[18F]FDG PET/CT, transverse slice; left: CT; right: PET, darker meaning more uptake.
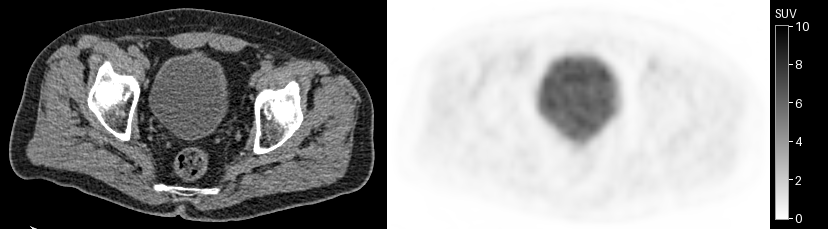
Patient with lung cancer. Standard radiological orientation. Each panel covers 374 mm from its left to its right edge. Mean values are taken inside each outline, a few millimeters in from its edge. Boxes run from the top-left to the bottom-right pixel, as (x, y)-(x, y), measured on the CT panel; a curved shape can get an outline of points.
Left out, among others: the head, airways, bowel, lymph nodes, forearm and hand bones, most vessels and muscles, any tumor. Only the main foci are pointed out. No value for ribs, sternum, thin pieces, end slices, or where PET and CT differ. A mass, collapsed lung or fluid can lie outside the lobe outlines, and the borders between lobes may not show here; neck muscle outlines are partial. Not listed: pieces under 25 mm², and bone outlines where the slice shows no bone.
Pelvic level.
Urinary bladder (149, 54)-(227, 131): peak SUV 7.0 in this picture. Left external iliac or femoral artery at (261, 60)-(272, 72). Right external iliac or femoral artery: (128, 45)-(138, 55). The left external iliac or femoral vein is at (250, 70)-(263, 86). Right external iliac or femoral vein at (138, 54)-(149, 67). Left gluteus maximus (218, 151)-(346, 203): SUVmean 0.7. Right gluteus maximus outline (44, 122) (65, 136) (118, 157) (157, 196) (154, 200) (142, 200) (81, 170) (35, 160) (33, 142): SUVmean 0.7. The left gluteus medius is at (298, 96)-(352, 160), SUVmean 0.9. The right gluteus medius is at (41, 67)-(80, 135), SUVmean 1.0. Left gluteus minimus outline (321, 88) (331, 93) (325, 116) (297, 146) (281, 150) (301, 126): SUVmean 0.9. The right gluteus minimus is at outline (73, 70) (78, 70) (80, 74) (87, 106) (97, 117) (100, 126) (90, 123) (72, 98) (70, 80), SUVmean 1.0. Left iliopsoas, (259, 62)-(313, 87), SUVmean 0.9. Right iliopsoas, (93, 42)-(138, 75), SUVmean 1.0. Left ilium and acetabulum (253, 82)-(301, 153): SUVmean 0.7. Right ilium and acetabulum (88, 62)-(140, 140): SUVmean 0.7. The sacrum is at (155, 184)-(218, 195).